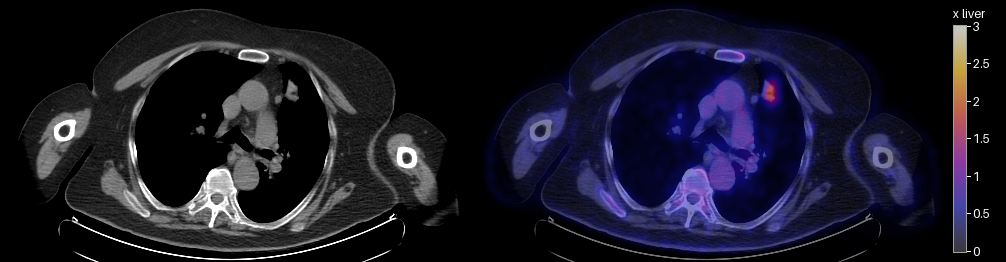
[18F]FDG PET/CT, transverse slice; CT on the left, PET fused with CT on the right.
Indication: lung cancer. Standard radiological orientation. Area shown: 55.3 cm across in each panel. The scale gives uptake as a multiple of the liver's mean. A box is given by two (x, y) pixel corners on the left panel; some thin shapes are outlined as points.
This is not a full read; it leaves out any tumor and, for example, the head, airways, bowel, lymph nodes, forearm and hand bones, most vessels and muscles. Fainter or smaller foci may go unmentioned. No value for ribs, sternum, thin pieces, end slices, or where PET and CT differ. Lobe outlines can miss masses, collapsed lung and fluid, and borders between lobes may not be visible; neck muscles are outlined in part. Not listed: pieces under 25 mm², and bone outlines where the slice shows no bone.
Thoracic level.
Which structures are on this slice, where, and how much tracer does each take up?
Outlined structures:
Left lower lobe: (239, 163)-(320, 221) and (258, 163)-(264, 168); mean uptake 0.2 times the liver's
Right lower lobe: (142, 147)-(228, 206); mean uptake 0.2 times the liver's
Left upper lobe: (279, 63)-(327, 171); mean uptake 0.2 times the liver's
Right upper lobe: (136, 52)-(260, 170); mean uptake 0.2 times the liver's
Aorta: (234, 157)-(258, 190) and (239, 80)-(267, 110); mean uptake 0.8 times the liver's
Pulmonary artery: (257, 118)-(275, 147) and (273, 163)-(280, 171); mean uptake 0.8 times the liver's
Left deep back muscles: (216, 213)-(238, 229)
Right deep back muscles: (187, 209)-(210, 223)
Left humerus: (397, 147)-(416, 167); mean uptake 0.2 times the liver's
Right humerus: (54, 120)-(75, 140); mean uptake 0.2 times the liver's
Right scapula: outline (126, 192) (132, 194) (148, 211) (149, 214) (147, 216) (134, 208) (129, 202)
Sternum: (239, 49)-(268, 62)
Vertebrae (parts of two levels): (208, 169)-(233, 190) and outline (208, 180) (213, 188) (226, 192) (227, 201) (237, 221) (233, 221) (222, 209) (208, 206) (193, 213) (189, 212) (206, 195) and (209, 209)-(218, 226)
Right ribs: (168, 53)-(185, 67) and (129, 140)-(136, 164) and outline (139, 181) (143, 183) (156, 200) (170, 209) (160, 209) (155, 207) (143, 192) and (196, 186)-(204, 198)
Left ribs: (311, 75)-(321, 98) and (324, 153)-(332, 170) and (230, 194)-(242, 222) and outline (309, 194) (312, 196) (304, 207) (279, 226) (269, 229) (246, 223) (248, 220) (259, 224) (277, 221) (292, 211)
A focus of increased uptake lies in the left lung field, in or next to the left upper lobe, at (290, 84)-(299, 101); peak uptake 1.9 times the liver's mean.